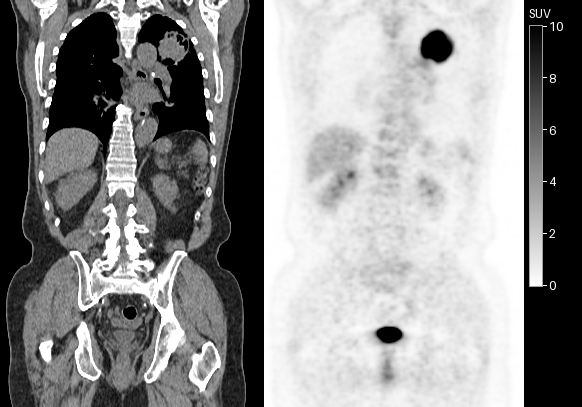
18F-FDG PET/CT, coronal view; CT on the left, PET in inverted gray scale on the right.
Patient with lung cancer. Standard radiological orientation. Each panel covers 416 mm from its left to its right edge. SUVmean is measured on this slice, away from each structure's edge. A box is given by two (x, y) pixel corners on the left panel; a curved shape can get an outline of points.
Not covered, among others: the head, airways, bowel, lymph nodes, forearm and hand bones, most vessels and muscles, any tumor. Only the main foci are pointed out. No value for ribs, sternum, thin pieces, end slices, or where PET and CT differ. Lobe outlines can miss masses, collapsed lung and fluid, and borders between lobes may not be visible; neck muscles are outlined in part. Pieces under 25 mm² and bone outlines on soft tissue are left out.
The plane lies in the back part of the trunk.
| Structure | Location | Uptake |
|---|---|---|
| bladder | (114, 330)-(133, 338) | peak above the display maximum of SUV 10 |
| left kidney | (152, 173)-(177, 207) | mean SUV 3.0 |
| right kidney | (56, 169)-(95, 209) | mean SUV 3.6 |
| liver | (44, 128)-(97, 183) | mean SUV 2.9 |
| lower lobe of the left lung | (153, 79)-(208, 140) | mean SUV 0.7 |
| lower lobe of the right lung | (46, 66)-(121, 145) | mean SUV 0.8 |
| upper lobe of the left lung | (167, 56)-(202, 83) and (138, 15)-(177, 44) | mean SUV 0.8 |
| upper lobe of the right lung | (56, 13)-(117, 78) | mean SUV 0.5 |
| spleen | (190, 139)-(207, 160) and (156, 158)-(166, 168) | mean SUV 2.1 |
| stomach with its contents | (155, 139)-(171, 153) | mean SUV 2.5 |
| left atrium | (133, 90)-(141, 100) | - |
| aorta | (134, 118)-(156, 145) and (137, 45)-(156, 68) | mean SUV 2.1 |
| portal or splenic vein | (178, 163)-(182, 166) | - |
| pulmonary artery | (164, 73)-(170, 83) | - |
| right gluteus maximus | (25, 294)-(36, 344) and (40, 383)-(53, 406) and (35, 368)-(36, 376) | mean SUV 0.9 |
| left gluteus medius | (176, 259)-(222, 338) | mean SUV 1.0 |
| right gluteus medius | (35, 255)-(75, 333) | mean SUV 0.9 |
| left gluteus minimus | outline (178, 309) (191, 324) (193, 329) (196, 330) (199, 340) (194, 340) (190, 337) (179, 320) | mean SUV 1.1 |
| left psoas muscle | (137, 191)-(154, 226) | mean SUV 1.3 |
| right psoas muscle | (94, 184)-(105, 209) | - |
| left iliac bone, acetabulum and ischium | outline (176, 249) (184, 251) (186, 254) (182, 257) (175, 270) (170, 297) (172, 312) (183, 333) (180, 340) (177, 341) (173, 352) (169, 354) (163, 370) (158, 373) (158, 376) (152, 382) (145, 382) (143, 375) (145, 374) (145, 369) (149, 368) (152, 363) (157, 332) (162, 320) (159, 309) (153, 303) (157, 276) (164, 271) | mean SUV 1.1 |
| right pelvic bone | (75, 323)-(100, 380) | mean SUV 1.1 |
| right iliac bone | (70, 251)-(95, 310) | mean SUV 1.3 |
| sacrum | (89, 268)-(156, 301) | mean SUV 1.8 |
| left femur | (189, 341)-(219, 391) and (178, 334)-(185, 346) | mean SUV 0.9 |
| right femur | (39, 339)-(51, 361) | - |
| left humerus | (204, 0)-(227, 10) | mean SUV 0.8 |
| right humerus | (31, 0)-(56, 8) | mean SUV 0.6 |
| left scapula | (198, 0)-(218, 42) and (213, 49)-(222, 102) and (184, 0)-(191, 5) | mean SUV 1.3 |
| right scapula | (35, 41)-(45, 97) and (40, 4)-(56, 22) | mean SUV 1.2 |
| vertebrae (parts of 14 levels) | (108, 0)-(123, 7) and (137, 0)-(153, 7) and (118, 13)-(139, 27) and (119, 28)-(136, 42) and (122, 43)-(133, 55) and (119, 107)-(130, 110) and (113, 113)-(131, 127) and (110, 128)-(132, 143) and (107, 144)-(135, 160) and (106, 163)-(135, 179) and (108, 182)-(133, 196) and (103, 203)-(116, 217) and (128, 204)-(135, 215) and (101, 219)-(119, 245) and (125, 219)-(147, 243) and (103, 238)-(119, 256) and (126, 238)-(144, 254) and (114, 253)-(152, 275) and (93, 255)-(116, 271) | mean SUV 2.5 |
| right ribs | (96, 0)-(108, 7) and (110, 11)-(117, 18) and (72, 19)-(81, 25) and (60, 34)-(65, 38) and (52, 47)-(57, 55) and (49, 64)-(55, 72) and (49, 79)-(55, 87) and (45, 98)-(50, 106) and (43, 118)-(48, 128) and (39, 143)-(44, 153) and (38, 171)-(42, 181) and (45, 201)-(48, 209) and (56, 218)-(58, 224) | - |
| left ribs | (154, 0)-(163, 8) and (141, 11)-(149, 18) and (176, 21)-(184, 27) and (192, 38)-(196, 44) and (197, 53)-(202, 59) and (202, 69)-(207, 78) and (204, 88)-(208, 97) and (206, 111)-(211, 121) and (209, 133)-(214, 143) and (211, 156)-(214, 166) and (206, 188)-(210, 196) and (194, 212)-(199, 218) | - |
On PET there is increased uptake at (164, 189)-(167, 192), in or next to the left kidney (SUV up to 4.8 here). Increased uptake in or close to the right kidney lies at (68, 176)-(80, 190), (70, 193)-(73, 196) and (82, 171)-(90, 179); brightest of these: SUV up to 7.0 here.
Increased uptake in the chest, left of the midline, next to the upper lobe of the left lung and the aorta covers (156, 28)-(189, 65) (peak above the display maximum of SUV 10).
There is increased uptake outside the named organs at (119, 360)-(128, 380) (SUV up to 5.7 here).